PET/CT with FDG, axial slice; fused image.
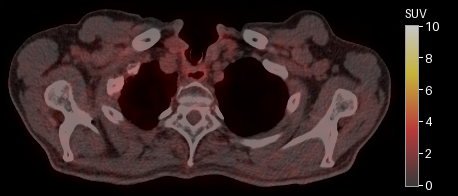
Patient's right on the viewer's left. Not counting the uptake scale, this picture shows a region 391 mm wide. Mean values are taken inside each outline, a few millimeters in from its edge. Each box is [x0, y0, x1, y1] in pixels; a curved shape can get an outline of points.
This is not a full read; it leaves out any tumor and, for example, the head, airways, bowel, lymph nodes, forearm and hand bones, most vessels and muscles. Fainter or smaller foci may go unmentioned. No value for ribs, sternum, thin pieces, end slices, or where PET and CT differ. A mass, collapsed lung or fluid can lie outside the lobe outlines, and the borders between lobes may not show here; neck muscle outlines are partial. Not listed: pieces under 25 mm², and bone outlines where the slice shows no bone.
Lower neck and top of the chest.
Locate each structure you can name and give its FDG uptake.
On this slice:
Right upper lobe: [121, 62, 175, 127]; SUVmean about 0.5
Left thyroid lobe: [205, 43, 218, 60]
Right thyroid lobe: [181, 41, 187, 49]
Left deep back muscles: [198, 132, 229, 159]; SUVmean about 0.8
Right deep back muscles: [153, 129, 188, 158]; SUVmean about 0.7
Left clavicle: [244, 30, 267, 49]; SUVmean about 0.5
Right clavicle: [131, 29, 159, 52]; SUVmean about 0.6
Left scapula: outline 340,88 355,95 357,107 352,114 336,122 333,163 323,166 325,146 319,137 295,141 325,113 334,92; SUVmean about 0.6
Right scapula: [44, 80, 92, 160]; SUVmean about 0.6
Vertebrae (parts of two levels): [176, 82, 212, 104] and outline 179,106 192,108 184,114 192,126 202,118 196,108 208,108 221,125 198,139 192,151 192,164 189,164 189,140 177,128 161,124 175,114; SUVmean about 0.6
Right ribs: [126, 62, 139, 73] and [107, 77, 123, 95] and [102, 106, 123, 122] and [159, 109, 172, 119]
Left ribs: [262, 60, 286, 79] and [287, 94, 298, 111] and [213, 106, 224, 119] and [242, 136, 278, 147]